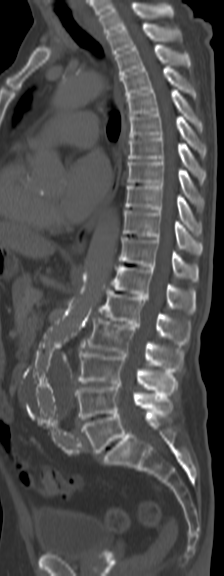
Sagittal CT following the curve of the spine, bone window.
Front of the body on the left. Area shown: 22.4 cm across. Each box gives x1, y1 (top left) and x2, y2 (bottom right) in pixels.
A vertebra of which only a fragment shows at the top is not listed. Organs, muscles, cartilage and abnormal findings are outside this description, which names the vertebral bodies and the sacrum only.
[{"structure": "C7", "location": "x1=93 y1=0 x2=111 y2=11 (only partly shown)"}, {"structure": "T1", "location": "x1=101 y1=12 x2=119 y2=29"}, {"structure": "T2", "location": "x1=109 y1=29 x2=131 y2=50"}, {"structure": "T3", "location": "x1=116 y1=50 x2=140 y2=71"}, {"structure": "T4", "location": "x1=123 y1=71 x2=150 y2=92"}, {"structure": "T5", "location": "x1=128 y1=93 x2=156 y2=113"}, {"structure": "T6", "location": "x1=131 y1=115 x2=161 y2=134"}, {"structure": "T7", "location": "x1=131 y1=138 x2=162 y2=158"}, {"structure": "T8", "location": "x1=129 y1=162 x2=162 y2=182"}, {"structure": "T9", "location": "x1=126 y1=186 x2=161 y2=209"}, {"structure": "T10", "location": "x1=124 y1=212 x2=159 y2=236"}, {"structure": "T11", "location": "x1=121 y1=239 x2=156 y2=266"}, {"structure": "T12", "location": "x1=114 y1=267 x2=151 y2=296"}, {"structure": "L1", "location": "x1=103 y1=293 x2=143 y2=323"}, {"structure": "L2", "location": "x1=90 y1=318 x2=133 y2=352"}, {"structure": "L3", "location": "x1=81 y1=354 x2=122 y2=382"}, {"structure": "L4", "location": "x1=77 y1=387 x2=116 y2=416"}, {"structure": "L5", "location": "x1=83 y1=416 x2=122 y2=450"}, {"structure": "sacrum and coccyx", "location": "x1=104 y1=429 x2=199 y2=563"}]